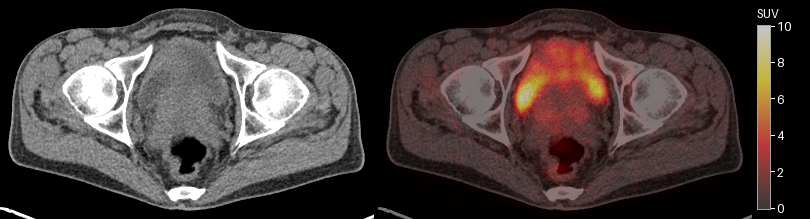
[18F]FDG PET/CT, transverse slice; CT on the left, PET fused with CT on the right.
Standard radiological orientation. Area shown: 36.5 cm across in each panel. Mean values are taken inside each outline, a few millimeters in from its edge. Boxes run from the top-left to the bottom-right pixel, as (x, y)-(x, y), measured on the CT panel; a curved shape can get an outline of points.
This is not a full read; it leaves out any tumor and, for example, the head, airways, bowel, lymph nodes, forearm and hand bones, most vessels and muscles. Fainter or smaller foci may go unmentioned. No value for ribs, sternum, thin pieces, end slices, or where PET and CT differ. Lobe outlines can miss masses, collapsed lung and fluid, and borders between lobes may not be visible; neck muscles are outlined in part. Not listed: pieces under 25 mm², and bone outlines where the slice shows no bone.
Pelvis.
[{"structure": "bladder", "location": "(138, 39)-(228, 111)", "uptake": "SUV up to 9.6 here"}, {"structure": "left femoral artery", "location": "(257, 40)-(265, 50)"}, {"structure": "right external iliac or femoral artery", "location": "(109, 39)-(118, 47)"}, {"structure": "left femoral vein", "location": "(245, 42)-(256, 53)"}, {"structure": "right external iliac or femoral vein", "location": "(117, 40)-(128, 50)"}, {"structure": "left gluteus maximus", "location": "(213, 134)-(344, 193)", "uptake": "mean SUV 0.5"}, {"structure": "right gluteus maximus", "location": "outline (28, 125) (65, 136) (87, 137) (122, 154) (155, 180) (159, 195) (148, 195) (98, 167) (37, 153) (26, 143)", "uptake": "mean SUV 0.5"}, {"structure": "left gluteus medius", "location": "(320, 127)-(333, 133)"}, {"structure": "right gluteus medius", "location": "(20, 70)-(47, 126)", "uptake": "mean SUV 0.7"}, {"structure": "left gluteus minimus", "location": "(317, 97)-(321, 107)"}, {"structure": "right gluteus minimus", "location": "outline (45, 87) (50, 94) (51, 102) (60, 111) (67, 114) (70, 119) (43, 109) (40, 102) (40, 93)"}, {"structure": "left iliopsoas muscle", "location": "(265, 43)-(299, 64)", "uptake": "mean SUV 0.6"}, {"structure": "right iliopsoas muscle", "location": "(76, 37)-(105, 55)", "uptake": "mean SUV 0.6"}, {"structure": "left pelvic bone around the acetabulum", "location": "outline (216, 42) (233, 56) (264, 65) (264, 69) (245, 87) (245, 98) (251, 107) (254, 107) (253, 102) (257, 110) (266, 116) (282, 119) (284, 123) (275, 132) (251, 139) (236, 150) (234, 144) (242, 127) (240, 96) (236, 80) (220, 66)", "uptake": "mean SUV 0.8"}, {"structure": "right pelvic bone around the acetabulum", "location": "outline (149, 45) (153, 47) (152, 55) (133, 80) (125, 103) (125, 127) (132, 142) (128, 146) (91, 126) (85, 117) (104, 111) (114, 94) (118, 96) (122, 90) (122, 83) (117, 79) (116, 84) (103, 69) (105, 63) (116, 57) (135, 56)", "uptake": "mean SUV 0.7"}, {"structure": "sacrum", "location": "(169, 187)-(202, 199)", "uptake": "mean SUV 0.6"}, {"structure": "left femur", "location": "(252, 68)-(309, 121)", "uptake": "mean SUV 0.3"}, {"structure": "right femur", "location": "(62, 65)-(117, 116)", "uptake": "mean SUV 0.3"}]